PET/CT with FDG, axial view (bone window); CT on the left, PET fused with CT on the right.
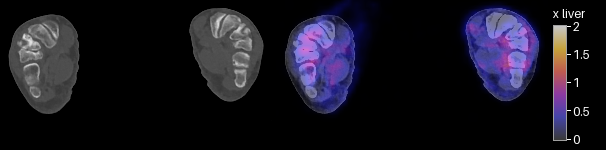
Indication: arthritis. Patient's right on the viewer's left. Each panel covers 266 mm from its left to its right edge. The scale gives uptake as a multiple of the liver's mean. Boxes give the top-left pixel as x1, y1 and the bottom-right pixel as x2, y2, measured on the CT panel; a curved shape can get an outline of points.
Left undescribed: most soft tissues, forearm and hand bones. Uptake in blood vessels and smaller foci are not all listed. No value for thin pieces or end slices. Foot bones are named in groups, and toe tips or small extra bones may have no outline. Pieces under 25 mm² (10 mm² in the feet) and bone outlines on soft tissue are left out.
The slice passes through the ankles or feet.
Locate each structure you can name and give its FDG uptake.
Outlined structures:
- Left tarsal and metatarsal bones: x1=211 y1=13 x2=252 y2=87; mean uptake 0.3 times the liver's
- Right tarsal and metatarsal bones: x1=19 y1=24 x2=58 y2=97; mean uptake 0.5 times the liver's outside the focus
Focal uptake in the right tarsal bones, at x1=30 y1=35 x2=37 y2=39: peak uptake 0.9 times the liver's mean. A blood vessel, other physiologic uptake, inflammation or a lesion can look like this.